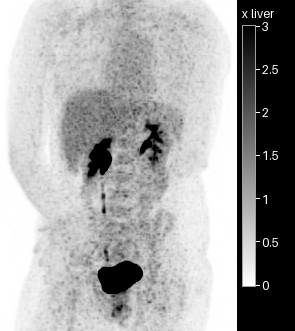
FDG PET maximum intensity projection (MIP), seen from 25° left of the front (left anterior oblique), from the shoulders to the upper thighs; darker means more uptake.
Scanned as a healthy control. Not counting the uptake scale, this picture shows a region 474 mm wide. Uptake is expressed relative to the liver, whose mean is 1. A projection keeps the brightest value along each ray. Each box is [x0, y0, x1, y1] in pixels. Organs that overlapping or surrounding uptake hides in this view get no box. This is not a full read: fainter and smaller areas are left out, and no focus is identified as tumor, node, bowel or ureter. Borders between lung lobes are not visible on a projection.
Organs that stand out:
- Liver: [58, 89, 149, 184]; projected value about 1.4 x the liver's mean
- Spleen: [143, 101, 181, 150]; projected value about 1.1 x the liver's mean
- Left kidney: [134, 115, 173, 176]; peak above 3 times the liver's mean, the top of the scale
- Right kidney: [78, 133, 117, 194]; peak above 3 times the liver's mean, the top of the scale
- Urinary bladder: [97, 260, 143, 295]; peak above 3 times the liver's mean, the top of the scale
Further increased uptake at [111, 301, 123, 317] and [103, 248, 109, 262] (highest among them: peak above 3 times the liver's mean, the top of the scale) lies outside the named organs, though on this projection it may overlap them. There is also increased uptake at [97, 265, 114, 278] on this projection (peak above 3 times the liver's mean, the top of the scale).